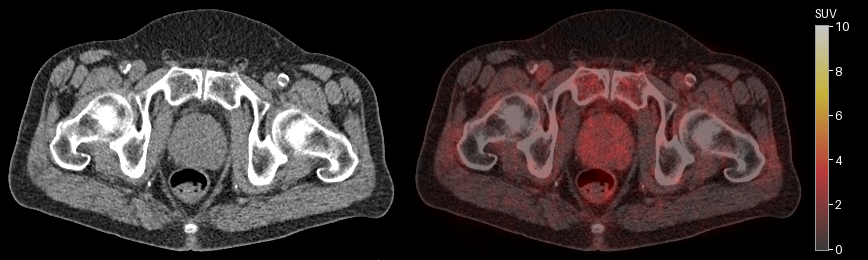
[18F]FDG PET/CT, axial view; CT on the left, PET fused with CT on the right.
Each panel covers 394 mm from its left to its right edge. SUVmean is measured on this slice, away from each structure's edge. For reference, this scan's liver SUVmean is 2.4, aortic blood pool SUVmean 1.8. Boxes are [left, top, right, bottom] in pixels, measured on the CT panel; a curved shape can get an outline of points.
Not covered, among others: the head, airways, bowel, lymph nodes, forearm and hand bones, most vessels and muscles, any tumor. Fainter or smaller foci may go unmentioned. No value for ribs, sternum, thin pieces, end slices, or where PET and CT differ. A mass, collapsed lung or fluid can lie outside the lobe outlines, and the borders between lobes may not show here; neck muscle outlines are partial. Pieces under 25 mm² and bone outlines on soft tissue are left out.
The slice passes through the pelvis.
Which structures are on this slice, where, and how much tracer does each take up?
Left femoral artery at [279, 74, 288, 85]. Right femoral artery: [119, 61, 130, 71]. Left femoral vein at [263, 72, 278, 88]. Right femoral vein at [131, 60, 145, 77]. The left gluteus maximus is at [212, 177, 368, 230], SUVmean 0.6. Right gluteus maximus, [32, 163, 167, 228], SUVmean 0.7. Left iliopsoas [289, 80, 330, 120]: SUVmean 1.0. Right iliopsoas [85, 68, 121, 88]: SUVmean 1.0. Left acetabulum, ischium and pubic bone, outline 208,71 235,72 260,100 267,103 256,131 262,140 275,140 285,155 285,162 276,168 268,184 256,185 248,176 249,132 256,119 251,100 243,94 239,104 229,110 205,99, SUVmean 1.2. The right acetabulum, ischium and pubic bone are at outline 174,66 198,69 202,78 201,91 199,96 189,97 178,105 169,104 162,90 151,94 147,106 150,134 144,170 138,177 131,177 120,168 119,155 112,150 111,143 131,128 136,131 142,128 143,115 134,95 147,91, SUVmean 1.3. Coccyx or lowest sacrum: [185, 223, 196, 231]. The left femur is at [271, 108, 357, 181], SUVmean 0.6. Right femur, [50, 92, 133, 169], SUVmean 0.5.